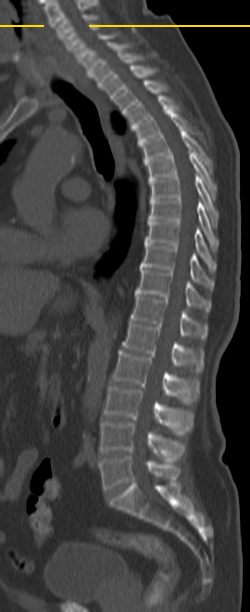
The yellow line on this side view shows where the following axial slice lies.
The line runs through the body of C3.
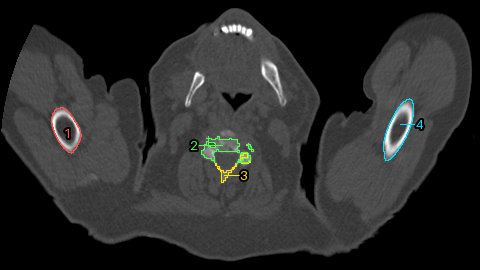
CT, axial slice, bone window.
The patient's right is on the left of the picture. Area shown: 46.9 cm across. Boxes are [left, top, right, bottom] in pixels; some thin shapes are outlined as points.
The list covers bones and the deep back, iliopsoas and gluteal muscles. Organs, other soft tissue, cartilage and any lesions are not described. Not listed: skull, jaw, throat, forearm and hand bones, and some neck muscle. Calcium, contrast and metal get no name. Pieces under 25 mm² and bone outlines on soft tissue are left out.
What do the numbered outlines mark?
1: right humerus
2: C3 vertebra
3: C4 vertebra
4: left humerus
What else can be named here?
Part of C2: [221, 130, 233, 135]